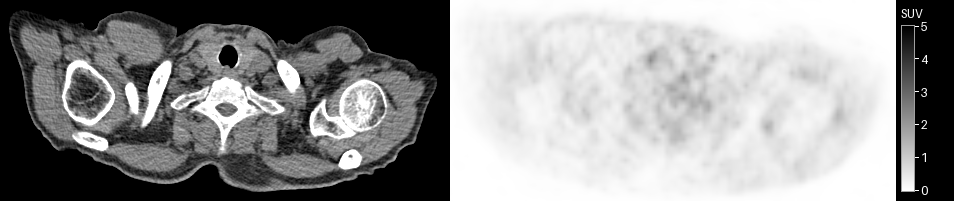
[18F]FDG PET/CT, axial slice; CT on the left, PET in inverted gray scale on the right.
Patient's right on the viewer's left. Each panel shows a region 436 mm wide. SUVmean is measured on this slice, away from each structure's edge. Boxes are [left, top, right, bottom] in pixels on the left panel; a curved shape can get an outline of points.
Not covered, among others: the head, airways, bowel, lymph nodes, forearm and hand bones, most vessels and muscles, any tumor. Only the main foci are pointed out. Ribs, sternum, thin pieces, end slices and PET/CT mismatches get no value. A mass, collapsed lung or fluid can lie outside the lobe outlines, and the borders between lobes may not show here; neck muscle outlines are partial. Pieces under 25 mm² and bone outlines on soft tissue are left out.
The slice passes through the thoracic inlet.
| Structure | Location | Uptake |
|---|---|---|
| left lobe of the thyroid | [239, 48, 251, 73] | - |
| right lobe of the thyroid | [201, 44, 219, 72] | mean SUV 1.1 |
| left paraspinal muscles | [231, 120, 258, 150] | mean SUV 0.6 |
| right paraspinal muscles | [190, 119, 216, 145] | mean SUV 0.7 |
| left clavicle | [277, 60, 298, 95] | mean SUV 0.5 |
| right clavicle | outline 167,60 170,70 158,104 151,119 140,126 137,122 145,111 152,77 | mean SUV 0.3 |
| left humerus | [339, 80, 386, 133] | mean SUV 0.3 |
| right humerus | [62, 59, 114, 126] | mean SUV 0.3 |
| left scapula | [310, 101, 356, 138] and [339, 149, 361, 168] | mean SUV 0.7 |
| right scapula | [115, 83, 141, 121] and [74, 131, 107, 150] | mean SUV 0.4 |
| vertebrae (parts of two levels) | [213, 79, 238, 85] and outline 220,83 238,86 247,104 261,111 258,115 243,116 234,122 224,141 219,125 209,115 196,110 191,112 191,108 204,102 211,89 | mean SUV 1.2 |
| right rib | [171, 89, 206, 108] | - |
| left rib | outline 247,88 259,97 275,101 277,105 281,106 281,112 271,113 267,111 261,104 249,98 246,92 | - |